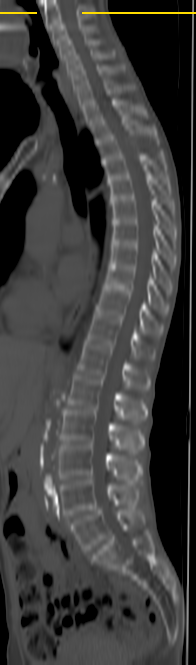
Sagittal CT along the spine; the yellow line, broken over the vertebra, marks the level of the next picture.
The slice is at C2.
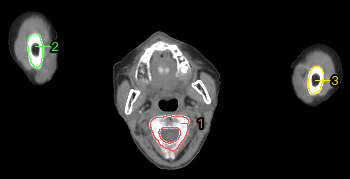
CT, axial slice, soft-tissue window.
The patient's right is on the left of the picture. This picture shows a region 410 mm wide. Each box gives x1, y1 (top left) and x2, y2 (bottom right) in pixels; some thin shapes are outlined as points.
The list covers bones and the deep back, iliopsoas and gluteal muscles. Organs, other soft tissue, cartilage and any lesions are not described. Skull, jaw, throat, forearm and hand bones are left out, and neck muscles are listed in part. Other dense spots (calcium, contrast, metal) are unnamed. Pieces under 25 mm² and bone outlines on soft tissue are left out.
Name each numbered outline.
1: C2 vertebra
2: right humerus
3: left humerus